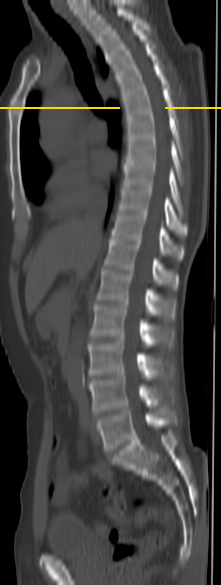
The yellow line on this side view shows where the following axial slice lies.
Level: T6.
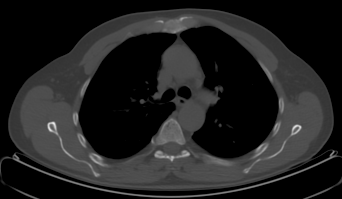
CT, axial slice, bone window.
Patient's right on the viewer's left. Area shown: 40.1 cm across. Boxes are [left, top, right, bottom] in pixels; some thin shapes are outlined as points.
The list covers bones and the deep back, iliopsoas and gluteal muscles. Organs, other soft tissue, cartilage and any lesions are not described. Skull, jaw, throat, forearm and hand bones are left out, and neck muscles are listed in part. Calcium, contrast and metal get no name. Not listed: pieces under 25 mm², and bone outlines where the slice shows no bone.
T6 vertebra: [157, 119, 184, 144] and [154, 152, 189, 160]. The left 3rd rib is at [260, 62, 272, 80]. Left 4th rib at [279, 98, 283, 112]. The left 5th rib is at [273, 122, 280, 135]. Left 6th rib at [252, 143, 267, 158]. The left 7th rib is at [204, 155, 235, 166]. The right 3rd rib is at [80, 79, 89, 96]. Right 4th rib: [73, 112, 77, 125]. Right 5th rib at [78, 134, 85, 146]. Right 6th rib: [89, 153, 106, 166]. The right 7th rib is at [152, 139, 157, 149]. The sternum is at [160, 18, 186, 32]. The left scapula is at outline 295,124 300,126 299,131 286,140 284,146 277,154 257,161 248,170 246,177 244,169 258,158 267,157 277,152. Right scapula at outline 52,121 56,124 57,132 64,148 75,158 88,162 99,174 99,177 93,177 93,172 86,163 74,159 62,149 58,138 47,127 47,124. Left deep back muscles at [176, 159, 204, 175]. The right deep back muscles are at [140, 159, 168, 174].